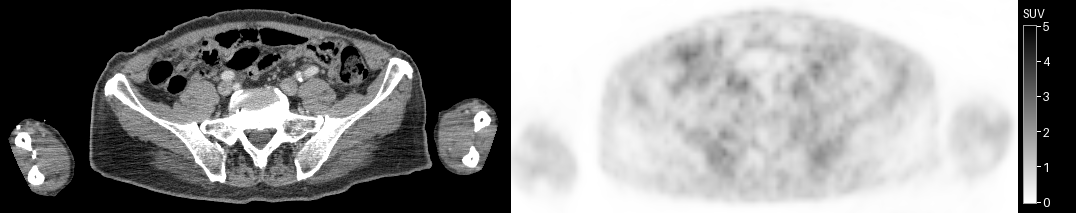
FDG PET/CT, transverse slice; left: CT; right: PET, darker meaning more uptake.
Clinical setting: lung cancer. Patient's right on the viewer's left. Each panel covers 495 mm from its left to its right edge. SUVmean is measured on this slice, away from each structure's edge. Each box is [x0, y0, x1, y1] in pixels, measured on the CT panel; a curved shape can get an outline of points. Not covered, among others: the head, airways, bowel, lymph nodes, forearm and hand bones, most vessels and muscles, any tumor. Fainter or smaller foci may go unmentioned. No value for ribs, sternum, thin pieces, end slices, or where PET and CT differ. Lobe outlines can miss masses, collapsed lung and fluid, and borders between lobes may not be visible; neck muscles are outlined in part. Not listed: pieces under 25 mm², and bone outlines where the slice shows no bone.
The slice passes through the pelvis.
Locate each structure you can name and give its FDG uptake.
Left iliac artery at [296, 65, 317, 81]. Right iliac artery: [221, 70, 234, 80]. Left iliac vein at [279, 78, 297, 95]. Right iliac vein: [218, 81, 232, 95]. The left deep back muscles are at [267, 152, 292, 183], SUVmean about 0.9. The right deep back muscles are at [229, 152, 255, 184], SUVmean about 0.9. The left gluteus maximus is at [323, 144, 374, 178], SUVmean about 0.8. Right gluteus maximus, [150, 152, 198, 180], SUVmean about 0.8. The left gluteus medius is at outline 404,81 409,87 408,98 394,129 346,151 336,151 336,145 350,128 382,105, SUVmean about 0.7. Right gluteus medius outline 116,104 125,105 183,142 191,155 183,157 127,132 116,117: SUVmean about 0.7. The left iliopsoas is at [298, 73, 383, 115], SUVmean about 0.9. Right iliopsoas, [139, 81, 217, 121], SUVmean about 1.0. Left ilium, outline 393,58 405,61 411,67 411,77 403,75 386,97 349,124 335,139 320,166 308,177 298,180 295,159 299,150 323,127 326,116 346,118 369,104 380,92, SUVmean about 1.6. Right ilium, outline 118,73 125,76 132,94 153,115 173,124 195,122 203,137 222,150 225,180 210,180 189,147 168,127 141,114 114,95 107,95 106,84, SUVmean about 1.6. The sacrum is at outline 281,101 293,115 320,116 322,124 317,131 309,131 295,141 279,141 266,156 263,166 255,164 240,138 229,144 201,129 204,121 229,118 241,110 262,110, SUVmean about 1.3. Vertebra at [230, 92, 242, 104].